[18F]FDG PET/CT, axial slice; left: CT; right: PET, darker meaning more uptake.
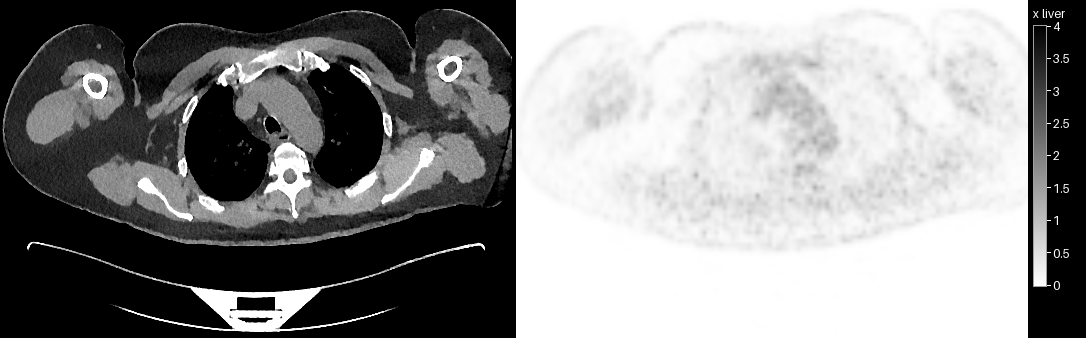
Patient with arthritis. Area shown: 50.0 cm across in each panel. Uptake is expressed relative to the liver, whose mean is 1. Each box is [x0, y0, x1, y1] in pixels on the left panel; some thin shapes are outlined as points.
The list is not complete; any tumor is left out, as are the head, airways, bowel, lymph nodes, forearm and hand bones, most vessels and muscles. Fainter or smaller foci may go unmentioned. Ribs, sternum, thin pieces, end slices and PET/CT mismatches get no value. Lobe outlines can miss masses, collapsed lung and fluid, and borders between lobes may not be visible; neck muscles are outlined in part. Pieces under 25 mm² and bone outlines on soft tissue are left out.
The slice passes through the chest.
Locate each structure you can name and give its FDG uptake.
Left upper lobe [308, 63, 383, 186]: mean uptake 0.2 times the liver's. Right upper lobe, [184, 83, 268, 202], mean uptake 0.3 times the liver's. Aorta, [261, 78, 323, 152], mean uptake 0.9 times the liver's. Left deep back muscles, [297, 188, 323, 211], mean uptake 0.6 times the liver's. Right deep back muscles, [260, 192, 290, 214], mean uptake 0.5 times the liver's. The left humerus is at [439, 54, 463, 80], mean uptake 0.4 times the liver's. Right humerus [81, 72, 106, 97]: mean uptake 0.4 times the liver's. The left scapula is at outline 425,149 435,153 429,165 424,166 400,194 384,202 382,199 385,196 397,192 414,174 421,162 422,150. Right scapula: outline 143,178 149,180 173,210 179,213 188,213 191,218 178,217 167,208 163,199 158,195 149,194 140,189 138,183. The sternum is at [240, 49, 301, 79]. Vertebrae (parts of two levels), [276, 143, 297, 151] and [270, 153, 306, 217], mean uptake 0.7 times the liver's. Right ribs at [218, 65, 240, 84] and [183, 95, 197, 121] and [178, 156, 185, 175] and [270, 164, 274, 174] and [198, 196, 222, 211]. Left ribs: [303, 52, 323, 69] and [349, 64, 370, 83] and [383, 111, 391, 135] and [348, 172, 377, 194].